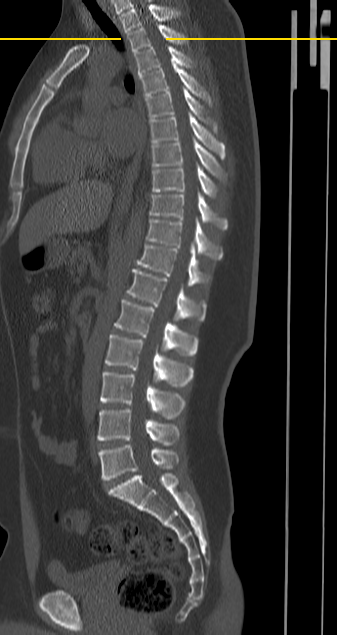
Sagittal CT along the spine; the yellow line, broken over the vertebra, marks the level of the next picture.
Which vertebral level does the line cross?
The line crosses the T2 vertebral body.
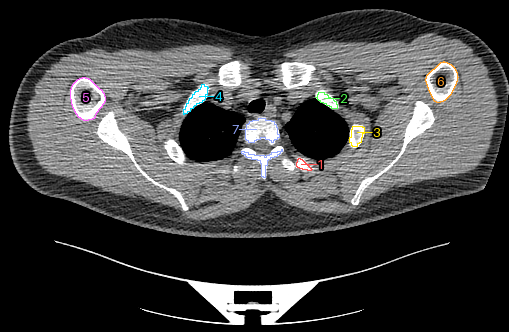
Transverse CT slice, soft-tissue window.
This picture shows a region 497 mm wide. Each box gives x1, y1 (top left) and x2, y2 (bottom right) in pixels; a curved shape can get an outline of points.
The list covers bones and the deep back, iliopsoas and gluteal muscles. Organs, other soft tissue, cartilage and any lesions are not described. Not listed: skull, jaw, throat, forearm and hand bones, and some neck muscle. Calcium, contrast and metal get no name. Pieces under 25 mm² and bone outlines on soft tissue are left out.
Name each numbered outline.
1: left 3rd rib
2: left 1st rib
3: left 2nd rib
4: right 1st rib
5: right humerus
6: left humerus
7: T2 vertebra
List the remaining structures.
Part of T3: x1=283 y1=160 x2=293 y2=168 and x1=272 y1=146 x2=282 y2=151 and x1=243 y1=149 x2=254 y2=153
Right 2nd rib: x1=166 y1=140 x2=184 y2=162
Left clavicle: x1=280 y1=62 x2=314 y2=87
Right clavicle: x1=217 y1=62 x2=243 y2=86
Left scapula: outline 417,102 430,109 432,123 408,143 397,160 363,190 357,203 353,203 361,183 383,170 399,154
Right scapula: outline 109,113 114,115 140,169 155,182 177,191 186,209 172,193 148,179 125,153 99,136 101,119
Left deep back muscles: x1=269 y1=160 x2=297 y2=185
Right deep back muscles: x1=231 y1=161 x2=259 y2=190